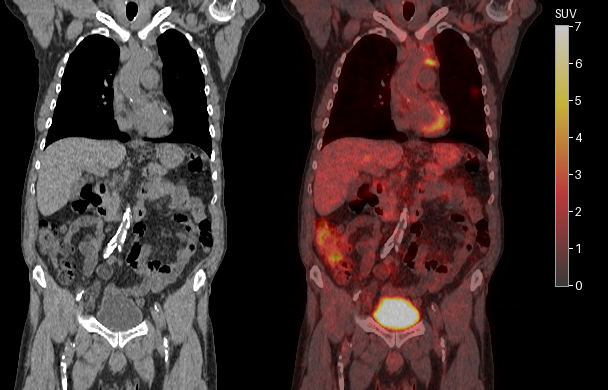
18F-FDG PET/CT, coronal reformat; left: CT; right: fused PET/CT.
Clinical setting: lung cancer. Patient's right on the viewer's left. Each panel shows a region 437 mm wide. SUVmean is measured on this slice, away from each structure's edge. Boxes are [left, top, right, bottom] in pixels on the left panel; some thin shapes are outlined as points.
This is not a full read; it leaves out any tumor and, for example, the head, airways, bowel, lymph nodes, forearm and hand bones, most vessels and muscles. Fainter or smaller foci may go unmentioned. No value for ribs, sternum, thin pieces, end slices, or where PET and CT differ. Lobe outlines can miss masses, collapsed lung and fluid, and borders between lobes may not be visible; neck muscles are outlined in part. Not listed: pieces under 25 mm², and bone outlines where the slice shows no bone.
The plane lies in the middle of the trunk.
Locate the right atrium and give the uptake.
At [112, 96, 130, 128]; SUVmean 1.1.
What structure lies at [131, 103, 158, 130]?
Left atrium, SUVmean 1.3.
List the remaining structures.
Left ribs: [159, 22, 174, 31] and [186, 34, 190, 40] and [196, 49, 202, 57] and [201, 66, 205, 74] and [205, 86, 208, 95] and [208, 105, 211, 115] and [209, 126, 213, 136] and [211, 150, 213, 160] and [212, 171, 216, 179] and [211, 193, 216, 201]
Myocardium: [147, 105, 172, 138]; SUVmean 1.9
Stomach: [155, 142, 184, 168]; SUVmean 2.2
Left lower lobe: outline 202,112 207,112 207,130 210,142 209,155 205,149 193,141 154,141 169,137 175,127 181,126 187,120 and [144, 139, 149, 140]; SUVmean 0.2
Left external iliac or femoral vein: [150, 306, 160, 342]
Right iliopsoas: [46, 279, 75, 342]; SUVmean 1.0
Inferior vena cava: [107, 141, 118, 149] and [119, 127, 125, 130]
Left ventricle: [147, 109, 164, 130]; SUVmean 3.2
Left external iliac or femoral artery: [154, 302, 160, 310]
Left clavicle: outline 164,7 169,7 167,16 163,20 158,21 144,38 141,38 139,35 140,30 143,30 153,20 156,13; SUVmean 1.2
Left upper lobe: [156, 30, 205, 126]; SUVmean 0.4
Right thyroid lobe: [115, 0, 132, 29]; SUVmean 0.9
Left ilium: [194, 268, 204, 290]; SUVmean 0.8
Left thyroid lobe: [133, 0, 147, 29]; SUVmean 0.8
Pulmonary artery: [139, 69, 158, 87]; SUVmean 1.1
Left iliopsoas: [162, 276, 193, 342]; SUVmean 0.9
Pancreas: [147, 163, 167, 175] and [105, 189, 118, 205]; SUVmean 1.9
Liver: [36, 139, 125, 215]; SUVmean 1.8
Right iliac artery: [77, 289, 82, 299]
Right clavicle: outline 97,11 110,17 121,30 125,30 128,34 127,38 123,40 114,29 108,27 103,21 98,20 96,16; SUVmean 1.0
Left femoral artery: [164, 339, 166, 346]
Right middle lobe: [54, 86, 113, 121]; SUVmean 0.4
Gallbladder: [69, 178, 86, 200]; SUVmean 1.1
Portal and splenic vein: [83, 167, 105, 173] and [142, 169, 146, 175]
Left common iliac artery: [118, 240, 122, 250]
Aorta: [120, 51, 152, 102] and [117, 206, 129, 235]; SUVmean 1.2
Right common iliac artery: [103, 238, 119, 256]
Urinary bladder: [96, 296, 141, 331]; peak above SUV 7, the top of the scale
Left humerus: [209, 0, 235, 21]; SUVmean 0.4
Left pubic bone: [118, 321, 147, 348]; SUVmean 1.3
Right pubic bone: outline 76,315 79,315 82,319 92,317 104,328 117,334 115,346 111,346 105,336 96,331 85,329 76,320; SUVmean 1.3
Right upper lobe: [60, 36, 118, 89]; SUVmean 0.4
Right ribs: [92, 28, 108, 35] and [76, 37, 82, 44] and [64, 52, 68, 63] and [59, 67, 63, 76] and [56, 84, 59, 93] and [51, 99, 55, 110] and [46, 118, 50, 128] and [40, 139, 44, 149] and [35, 159, 38, 168] and [31, 184, 33, 192]
Right external iliac or femoral vein: [78, 298, 82, 312]
Right lower lobe: [45, 109, 117, 145] and [120, 133, 127, 141]; SUVmean 0.3
Right ilium: [32, 264, 45, 286]; SUVmean 0.8
There is a focus of increased uptake in the chest, left of the midline, next to the aorta (peak SUV 6.0 in this picture), at [149, 58, 158, 66].
There is also increased uptake at [54, 255, 63, 260] (peak SUV 4.7 in this picture), outside the named organs.